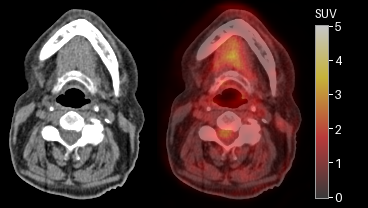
18F-FDG PET/CT, axial slice; CT on the left, PET fused with CT on the right.
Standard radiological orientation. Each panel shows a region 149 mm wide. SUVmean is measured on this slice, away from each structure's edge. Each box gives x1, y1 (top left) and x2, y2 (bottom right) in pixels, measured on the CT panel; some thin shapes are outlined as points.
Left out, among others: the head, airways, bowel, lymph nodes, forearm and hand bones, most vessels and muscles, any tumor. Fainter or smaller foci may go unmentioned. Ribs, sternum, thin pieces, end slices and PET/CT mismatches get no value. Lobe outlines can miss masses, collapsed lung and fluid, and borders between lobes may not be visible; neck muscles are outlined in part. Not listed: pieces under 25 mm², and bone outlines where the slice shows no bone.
Level of the middle cervical spine.
| Structure | Location | Uptake |
|---|---|---|
| cervical vertebrae (parts of two levels) | x1=60 y1=111 x2=84 y2=129 and outline 91,119 99,120 102,127 99,133 102,134 102,138 97,143 78,146 76,153 79,158 75,158 74,147 77,146 83,133 94,129 95,123 and x1=83 y1=125 x2=94 y2=132 and x1=42 y1=127 x2=59 y2=139 and x1=51 y1=137 x2=62 y2=141 and x1=65 y1=147 x2=71 y2=158 | mean SUV 1.2 |